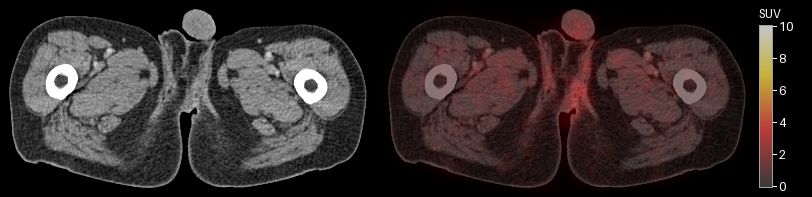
[18F]FDG PET/CT, transverse slice; CT on the left, PET fused with CT on the right.
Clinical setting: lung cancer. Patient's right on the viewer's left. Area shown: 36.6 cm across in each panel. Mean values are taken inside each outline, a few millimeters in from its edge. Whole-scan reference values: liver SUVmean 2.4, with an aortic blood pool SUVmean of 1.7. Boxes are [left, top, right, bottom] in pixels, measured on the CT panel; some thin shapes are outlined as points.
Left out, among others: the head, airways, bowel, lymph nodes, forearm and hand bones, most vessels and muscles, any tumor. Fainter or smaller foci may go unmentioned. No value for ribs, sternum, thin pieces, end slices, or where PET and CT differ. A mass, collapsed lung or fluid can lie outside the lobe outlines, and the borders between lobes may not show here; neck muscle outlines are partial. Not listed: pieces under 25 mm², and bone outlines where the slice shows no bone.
Upper thighs.
Structures:
- Left gluteus maximus: [259, 121, 318, 160]; SUVmean 0.7
- Right gluteus maximus: [47, 118, 104, 156]; SUVmean 0.7
- Left femur: [294, 69, 326, 103]; SUVmean 0.7
- Right femur: [46, 64, 77, 99]; SUVmean 0.7